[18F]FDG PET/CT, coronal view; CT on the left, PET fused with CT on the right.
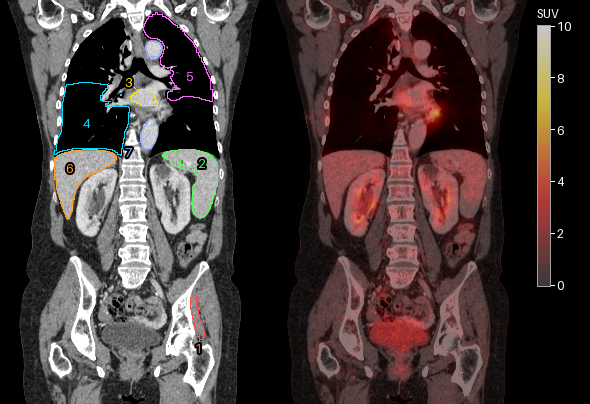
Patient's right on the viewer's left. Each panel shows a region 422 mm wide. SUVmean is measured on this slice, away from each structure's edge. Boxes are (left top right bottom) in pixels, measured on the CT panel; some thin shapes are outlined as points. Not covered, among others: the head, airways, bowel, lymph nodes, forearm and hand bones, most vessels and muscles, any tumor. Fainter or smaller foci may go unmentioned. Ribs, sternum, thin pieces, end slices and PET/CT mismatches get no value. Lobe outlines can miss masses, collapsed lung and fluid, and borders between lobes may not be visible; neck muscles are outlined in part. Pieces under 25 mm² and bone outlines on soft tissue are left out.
The plane lies in the middle of the trunk.
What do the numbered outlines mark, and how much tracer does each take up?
1: left gluteus minimus, SUVmean about 0.7
2: spleen, SUVmean about 1.9
3: left atrium, SUVmean about 1.9
4: right lower lobe, SUVmean about 0.6
5: left upper lobe, SUVmean about 0.6
6: liver, SUVmean about 2.0
7: aorta, SUVmean about 1.6
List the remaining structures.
Urinary bladder: (101 322 158 349); peak SUV 4.0 in this picture
Left kidney: (150 164 189 234); SUVmean about 2.1
Right kidney: (75 168 116 236); SUVmean about 2.4
Left lower lobe: (150 97 218 157); SUVmean about 0.5
Right upper lobe: (66 18 129 83); SUVmean about 0.6
Left iliac vein: (150 278 163 299)
Pulmonary artery: (150 65 165 76); SUVmean about 1.9
Right gluteus maximus: (42 312 46 335)
Left gluteus medius: (195 270 218 341); SUVmean about 0.8
Right gluteus medius: (44 263 75 345); SUVmean about 0.8
Right gluteus minimus: outline 75,304 76,309 74,318 72,319 72,326 69,330 69,336 66,341 59,341 63,335 68,320 70,319 71,312 73,311 73,306
Left psoas: (146 189 170 277); SUVmean about 0.7
Left iliopsoas: (167 269 196 300); SUVmean about 0.8
Right psoas: (97 189 118 266); SUVmean about 0.7
Right iliacus: (82 263 98 286)
Left ilium and acetabulum: outline 202,261 206,262 208,268 196,280 189,298 190,320 194,333 192,336 178,337 175,340 175,346 179,351 177,354 166,354 166,342 173,320 172,306 194,281; SUVmean about 1.0
Left inferior pubic (ischiopubic) ramus and ischium: (153 366 159 376)
Right ilium and acetabulum: (70 256 94 359); SUVmean about 1.0
Right inferior pubic (ischiopubic) ramus and ischium: (97 366 103 376)
Left clavicle: (175 4 184 11)
Right clavicle: (83 11 92 18)
Left femur: (174 333 213 396); SUVmean about 0.5
Right femur: (49 343 70 376); SUVmean about 0.4
Left humerus: (203 0 228 20); SUVmean about 0.4
Right humerus: (37 0 63 28); SUVmean about 0.4
Left scapula: (191 6 196 15)
Right scapula: (71 14 76 21)
Vertebrae (parts of 11 levels): (111 0 151 11) and (128 14 143 25) and (136 26 140 30) and (126 130 136 143) and (122 147 142 161) and (120 164 144 180) and (119 184 146 200) and (120 205 145 219) and (119 224 147 241) and (119 245 149 264) and (119 267 149 287); SUVmean about 1.7
Right ribs: (101 3 114 18) and (121 12 125 17) and (82 29 90 36) and (73 44 77 50) and (65 59 69 65) and (62 72 65 80) and (59 87 63 95) and (56 101 59 108) and (56 117 60 125) and (54 135 56 144) and (50 160 52 170) and (53 194 55 200)
Left ribs: (154 0 170 15) and (145 9 149 14) and (180 25 187 30) and (194 39 198 45) and (203 57 207 64) and (211 76 215 83) and (213 91 217 98) and (213 106 217 113) and (214 121 218 130) and (218 142 221 151) and (219 169 222 178) and (214 197 218 204)
On PET there is increased uptake at (170 211 174 218) and (177 196 181 202), in or next to the left kidney (brightest of these: peak SUV 5.0 in this picture). On PET there is increased uptake at (88 189 93 196), (88 217 94 223) and (100 197 107 208), in or next to the right kidney (brightest of these: peak SUV 5.1 in this picture).